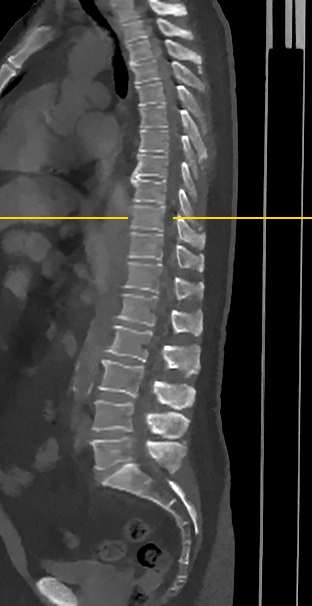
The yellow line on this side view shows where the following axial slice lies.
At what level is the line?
The line crosses the T10 vertebral body.
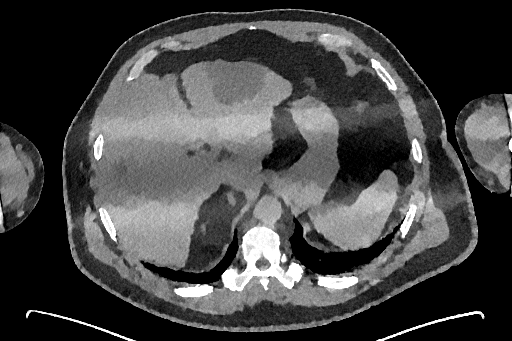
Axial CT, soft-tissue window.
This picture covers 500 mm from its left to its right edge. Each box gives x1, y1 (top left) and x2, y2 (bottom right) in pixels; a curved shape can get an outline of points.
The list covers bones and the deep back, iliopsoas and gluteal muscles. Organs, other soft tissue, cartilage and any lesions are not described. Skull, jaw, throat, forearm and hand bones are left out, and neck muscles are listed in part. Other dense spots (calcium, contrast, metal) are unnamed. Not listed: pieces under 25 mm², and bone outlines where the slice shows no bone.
On this slice:
Part of T9: x1=261 y1=281 x2=268 y2=289
T10 vertebra: x1=230 y1=227 x2=295 y2=290
Left 7th rib: x1=372 y1=60 x2=396 y2=88
Left 8th rib: x1=412 y1=139 x2=420 y2=161
Left 9th rib: x1=401 y1=205 x2=416 y2=236
Left 10th rib: x1=318 y1=276 x2=360 y2=289 and x1=288 y1=262 x2=303 y2=277
Right 8th rib: x1=94 y1=134 x2=102 y2=158
Right 9th rib: x1=100 y1=208 x2=114 y2=239
Right 10th rib: x1=172 y1=285 x2=212 y2=296 and x1=223 y1=271 x2=233 y2=286
Left deep back muscles: x1=269 y1=280 x2=328 y2=304
Right deep back muscles: x1=204 y1=280 x2=260 y2=310